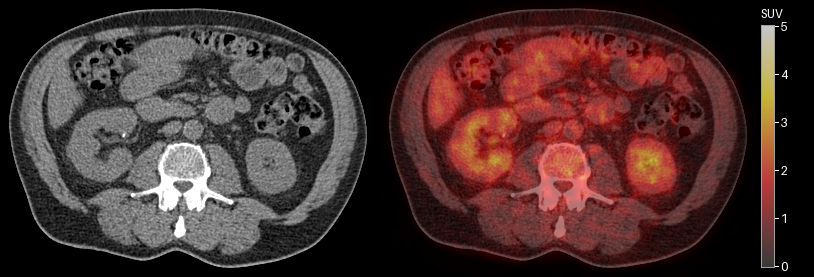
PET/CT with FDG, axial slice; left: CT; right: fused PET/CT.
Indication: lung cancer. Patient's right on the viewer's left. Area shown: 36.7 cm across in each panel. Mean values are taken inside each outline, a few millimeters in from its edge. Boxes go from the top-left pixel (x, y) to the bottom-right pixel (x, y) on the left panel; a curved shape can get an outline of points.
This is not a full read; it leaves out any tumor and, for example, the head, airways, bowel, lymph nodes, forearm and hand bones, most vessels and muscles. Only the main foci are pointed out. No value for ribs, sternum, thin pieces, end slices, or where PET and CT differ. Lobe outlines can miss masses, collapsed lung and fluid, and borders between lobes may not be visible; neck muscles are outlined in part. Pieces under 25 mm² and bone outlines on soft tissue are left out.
Abdomen.
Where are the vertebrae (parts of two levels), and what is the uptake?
Outline (181, 143) (200, 147) (207, 174) (206, 187) (229, 198) (232, 203) (210, 196) (199, 210) (198, 201) (192, 194) (184, 196) (194, 185) (187, 179) (172, 181) (172, 187) (181, 194) (170, 194) (164, 210) (159, 207) (157, 193) (131, 196) (158, 187) (162, 180) (159, 167) (167, 147) and (167, 195) to (177, 208) and (187, 195) to (195, 208) and (174, 217) to (184, 236); mean SUV 1.9.
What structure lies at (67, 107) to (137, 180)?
Right kidney, mean SUV 2.2.
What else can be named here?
Aorta: (182, 120) to (203, 139); mean SUV 1.7
IVC: (162, 121) to (181, 134)
Left psoas muscle: (208, 146) to (240, 193); mean SUV 1.0
Pancreas: (170, 101) to (192, 116)
Left kidney: (245, 138) to (295, 193); mean SUV 2.2
Left paraspinal muscles: (188, 203) to (255, 250); mean SUV 0.8
Right psoas muscle: (128, 144) to (160, 187); mean SUV 1.1
Liver: (47, 60) to (83, 126); mean SUV 1.9
Right paraspinal muscles: (102, 200) to (172, 243); mean SUV 0.8